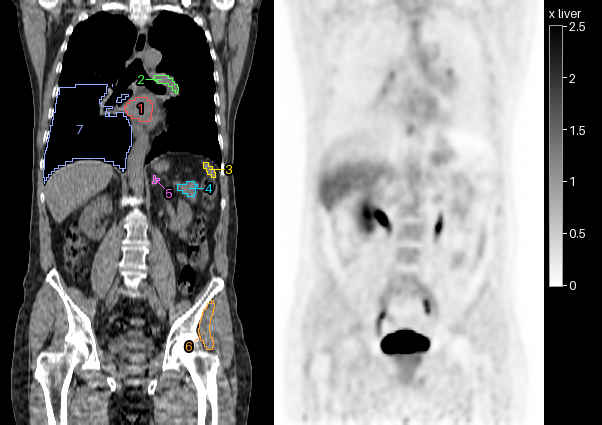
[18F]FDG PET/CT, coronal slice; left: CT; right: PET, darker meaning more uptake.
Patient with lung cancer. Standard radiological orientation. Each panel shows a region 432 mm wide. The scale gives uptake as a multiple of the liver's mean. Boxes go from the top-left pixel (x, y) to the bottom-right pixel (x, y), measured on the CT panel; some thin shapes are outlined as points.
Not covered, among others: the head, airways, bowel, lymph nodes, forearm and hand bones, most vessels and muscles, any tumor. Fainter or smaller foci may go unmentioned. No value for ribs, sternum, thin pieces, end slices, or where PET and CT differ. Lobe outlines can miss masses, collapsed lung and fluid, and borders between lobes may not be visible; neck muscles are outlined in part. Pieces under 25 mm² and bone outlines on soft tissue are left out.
The plane lies in the middle of the trunk.
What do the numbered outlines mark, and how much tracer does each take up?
1: left atrium, about 0.9 x liver
2: pulmonary artery, about 0.8 x liver
3: spleen
4: pancreas, about 0.5 x liver
5: left adrenal
6: left gluteus minimus, about 0.3 x liver
7: lower lobe of the right lung, about 0.3 x liver
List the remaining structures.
Right adrenal: (113, 172) to (116, 177)
Bladder: (109, 331) to (153, 352); peak above the display maximum of 2.5 x liver
Left kidney: (169, 200) to (191, 230)
Right kidney: (79, 194) to (111, 240); about 1.7 x liver
Liver: (45, 159) to (112, 221); here 1.1 times the whole liver's mean
Lower lobe of the left lung: (146, 97) to (221, 165); about 0.2 x liver
Upper lobe of the left lung: (149, 12) to (214, 102); about 0.3 x liver
Upper lobe of the right lung: (59, 12) to (136, 86); about 0.3 x liver
Stomach with its contents: (154, 162) to (168, 171)
Aorta: (127, 131) to (148, 193) and (143, 50) to (161, 68); about 0.7 x liver
Left iliac vein: outline (140, 281) (146, 281) (148, 286) (152, 287) (164, 309) (164, 318) (160, 318) (157, 315) (156, 306) (141, 290)
Right iliac vein: (106, 278) to (118, 305)
Portal or splenic vein: (173, 181) to (179, 183)
Left gluteus medius: (211, 294) to (230, 346); about 0.4 x liver
Right gluteus medius: (29, 281) to (54, 358); about 0.4 x liver
Right gluteus minimus: (46, 294) to (68, 352); about 0.5 x liver
Left iliopsoas muscle: outline (154, 231) (160, 234) (171, 262) (174, 281) (174, 306) (177, 306) (181, 300) (190, 300) (191, 303) (203, 290) (205, 284) (208, 284) (207, 290) (201, 299) (195, 305) (192, 305) (188, 311) (185, 311) (184, 315) (176, 318) (175, 321) (171, 321) (168, 309) (160, 302) (151, 280) (151, 253) (154, 246); about 0.3 x liver
Right iliopsoas muscle: outline (112, 225) (118, 225) (120, 234) (119, 255) (115, 274) (109, 284) (107, 293) (102, 299) (97, 300) (93, 315) (88, 318) (87, 315) (84, 315) (82, 309) (67, 296) (65, 287) (71, 287) (72, 291) (79, 291) (84, 297) (94, 296) (91, 272) (103, 237) (108, 233); about 0.4 x liver
Left iliac bone and acetabulum: outline (213, 278) (221, 278) (223, 286) (221, 290) (218, 290) (217, 293) (210, 297) (205, 308) (202, 309) (195, 328) (197, 340) (195, 343) (183, 343) (182, 346) (174, 349) (172, 355) (177, 368) (165, 368) (163, 371) (166, 344) (174, 322) (184, 316) (185, 312) (188, 312) (193, 306) (196, 306) (199, 300) (203, 299); about 0.4 x liver
Left ischiopubic ramus and ischium: (148, 378) to (156, 393)
Right iliac bone and acetabulum: outline (52, 269) (57, 272) (62, 290) (65, 291) (71, 302) (75, 303) (88, 319) (99, 368) (88, 368) (86, 365) (89, 358) (87, 350) (83, 346) (79, 346) (78, 343) (68, 343) (65, 340) (69, 330) (67, 309) (56, 287) (46, 280); about 0.5 x liver
Right ischiopubic ramus and ischium: (108, 378) to (115, 390)
Left clavicle: (182, 0) to (189, 5)
Right clavicle: (90, 0) to (95, 2)
Left femur: (172, 341) to (219, 424); about 0.2 x liver
Right femur: (35, 341) to (88, 424); about 0.3 x liver
Left humerus: (214, 0) to (233, 8)
Right humerus: (39, 0) to (57, 8)
Vertebrae (parts of 7 levels): (131, 0) to (149, 2) and (131, 6) to (149, 18) and (135, 19) to (144, 24) and (126, 209) to (144, 221) and (123, 222) to (148, 243) and (120, 244) to (148, 268) and (122, 269) to (145, 290); about 0.8 x liver
Right ribs: (102, 3) to (129, 8) and (78, 16) to (86, 21) and (67, 28) to (71, 33) and (61, 44) to (66, 52) and (56, 62) to (60, 74) and (53, 87) to (58, 96) and (48, 109) to (52, 118) and (43, 131) to (47, 143) and (40, 159) to (43, 168) and (41, 194) to (43, 202)
Left ribs: (164, 6) to (181, 11) and (195, 19) to (202, 24) and (206, 31) to (210, 40) and (211, 50) to (215, 58) and (214, 72) to (218, 80) and (214, 94) to (219, 105) and (215, 116) to (219, 124) and (218, 134) to (222, 149) and (221, 162) to (224, 174) and (222, 200) to (224, 208)
Increased uptake in or close to the left kidney lies at (162, 222) to (167, 233); peak above the display maximum of 2.5 x liver. On PET there is increased uptake at (89, 206) to (115, 227), in or next to the right kidney (peak above the display maximum of 2.5 x liver).
There is also increased uptake at (106, 312) to (109, 318) (up to 2.3 x liver), outside the named organs. Uptake is also increased at (151, 300) to (154, 311) (up to 2.3 x liver).